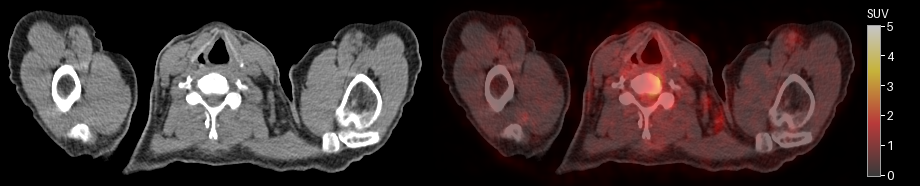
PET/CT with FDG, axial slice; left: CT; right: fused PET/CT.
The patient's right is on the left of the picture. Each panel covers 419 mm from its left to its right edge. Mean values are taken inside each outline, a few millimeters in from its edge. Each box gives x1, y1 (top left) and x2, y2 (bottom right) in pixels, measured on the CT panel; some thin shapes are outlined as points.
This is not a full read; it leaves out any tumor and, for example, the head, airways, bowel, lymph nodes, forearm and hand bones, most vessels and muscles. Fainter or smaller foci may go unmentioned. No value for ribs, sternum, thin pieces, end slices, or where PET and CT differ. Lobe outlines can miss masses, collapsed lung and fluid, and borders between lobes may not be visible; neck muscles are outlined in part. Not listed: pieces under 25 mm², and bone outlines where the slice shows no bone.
Level of the middle cervical spine.
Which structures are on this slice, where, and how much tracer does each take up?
| Structure | Location | Uptake |
|---|---|---|
| left deep back muscles (part) | x1=222 y1=114 x2=244 y2=139 | SUVmean about 0.9 |
| right deep back muscles (part) | x1=183 y1=122 x2=199 y2=135 | - |
| left clavicle | x1=324 y1=134 x2=338 y2=149 | - |
| left humerus | x1=337 y1=73 x2=381 y2=129 | SUVmean about 0.4 |
| right humerus | x1=52 y1=64 x2=79 y2=111 | SUVmean about 0.5 |
| left scapula | x1=338 y1=126 x2=377 y2=146 | SUVmean about 0.5 |
| right scapula | x1=70 y1=124 x2=87 y2=138 | - |
| cervical vertebrae (parts of two levels) | x1=198 y1=73 x2=226 y2=92 and x1=180 y1=76 x2=191 y2=89 and x1=236 y1=81 x2=246 y2=89 and x1=190 y1=93 x2=202 y2=101 and outline 232,93 237,93 240,96 240,103 237,107 226,103 215,113 215,138 209,137 212,129 212,116 206,105 209,108 218,107 and x1=186 y1=95 x2=199 y2=104 | SUVmean about 1.5 |